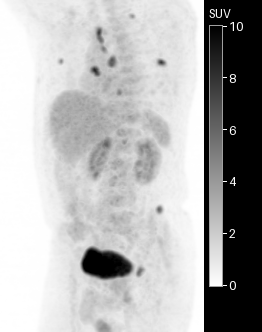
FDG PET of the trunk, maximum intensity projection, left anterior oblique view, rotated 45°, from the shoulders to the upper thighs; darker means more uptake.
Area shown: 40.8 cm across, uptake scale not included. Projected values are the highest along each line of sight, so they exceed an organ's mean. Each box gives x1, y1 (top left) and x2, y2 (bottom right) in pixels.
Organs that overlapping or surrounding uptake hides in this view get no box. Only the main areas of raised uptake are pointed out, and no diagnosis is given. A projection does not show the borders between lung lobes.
Organs that stand out:
- Liver: x1=44 y1=90 x2=144 y2=168; projected value about SUV 2.9
- Spleen: x1=129 y1=109 x2=170 y2=147; projected value about SUV 2.5
- Right kidney: x1=82 y1=134 x2=117 y2=189; peak SUV 6.2 in this picture
- Left kidney: x1=123 y1=136 x2=163 y2=188; peak SUV 5.1 in this picture
A focus of increased uptake lies in the chest, right of the midline, at x1=89 y1=65 x2=102 y2=77; peak SUV 8.5 in this picture. There is a focus of increased uptake over a left rib (peak SUV 7.8 in this picture), at x1=156 y1=58 x2=166 y2=65. A focus of increased uptake lies in the chest, near the midline, at x1=94 y1=26 x2=105 y2=44; peak SUV 7.5 in this picture. There is a focus of increased uptake in the chest, near the midline (peak SUV 6.5 in this picture), at x1=106 y1=55 x2=117 y2=68. A focus of increased uptake lies over the left hip bone, at x1=156 y1=206 x2=163 y2=213; peak SUV 6.0 in this picture. A focus of increased uptake lies in the chest, near the midline, at x1=100 y1=45 x2=107 y2=53; peak SUV 5.1 in this picture.
There is also increased uptake at x1=80 y1=245 x2=134 y2=279 and x1=135 y1=266 x2=144 y2=276 on this projection (brightest of these: peak above SUV 10, the top of the scale).